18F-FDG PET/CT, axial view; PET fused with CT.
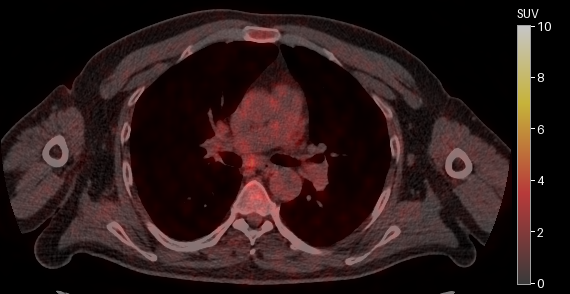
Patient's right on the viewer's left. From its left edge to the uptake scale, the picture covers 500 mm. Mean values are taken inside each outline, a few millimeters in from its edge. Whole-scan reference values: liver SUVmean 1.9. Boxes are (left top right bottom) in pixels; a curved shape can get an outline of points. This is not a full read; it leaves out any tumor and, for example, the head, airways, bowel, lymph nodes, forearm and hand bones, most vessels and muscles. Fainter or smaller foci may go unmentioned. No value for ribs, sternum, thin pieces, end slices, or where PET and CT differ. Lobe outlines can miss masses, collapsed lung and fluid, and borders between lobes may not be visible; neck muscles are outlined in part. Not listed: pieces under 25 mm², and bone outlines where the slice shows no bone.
Chest.
Outlined structures:
- Left lower lobe: (281 180 376 244); SUVmean about 0.7, well below the liver
- Right lower lobe: (140 167 240 240); SUVmean about 0.5, well below the liver
- Left upper lobe: (281 47 390 199); SUVmean about 0.4, well below the liver
- Right upper lobe: (131 42 277 189); SUVmean about 0.4, well below the liver
- Aorta: (269 168 302 201) and (241 91 273 121); SUVmean about 1.7, similar to the liver
- Pulmonary artery: (231 87 302 152) and (306 165 327 186); SUVmean about 1.6, below the liver
- Left deep back muscles: (258 234 291 261); SUVmean about 0.8
- Right deep back muscles: (212 233 247 258); SUVmean about 1.1
- Left humerus: (446 148 471 178); SUVmean about 0.8
- Right humerus: (43 135 67 166); SUVmean about 0.7
- Left scapula: outline 393,225 399,228 396,236 377,246 361,260 351,264 346,262 346,259 350,257 359,257 370,251
- Right scapula: outline 110,221 115,221 139,249 154,254 156,258 151,260 122,241 109,230 107,224
- Sternum: (242 26 279 42)
- Vertebrae (parts of two levels): (234 180 274 215) and (235 219 247 226) and (263 221 270 227) and (234 222 271 243); SUVmean about 2.4
- Right ribs: (178 47 191 61) and (127 87 143 106) and (121 124 130 143) and (123 162 131 196) and outline 232,208 236,216 216,243 199,249 167,247 147,224 172,241 194,242 221,226 230,217
- Left ribs: (374 96 391 118) and (391 137 399 161) and (365 190 388 229) and outline 277,208 281,223 295,237 317,252 292,247 291,242 281,233 271,216
A focus of increased uptake lies in the chest, near the midline, at (246 155 256 170); peak SUV 4.0 in this picture.